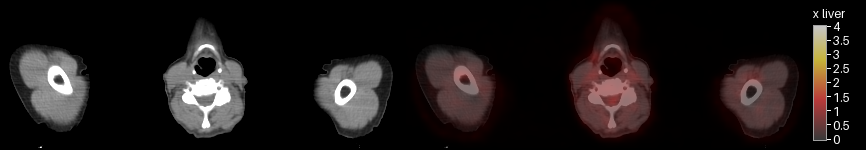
PET/CT with FDG, transverse slice; CT on the left, PET fused with CT on the right.
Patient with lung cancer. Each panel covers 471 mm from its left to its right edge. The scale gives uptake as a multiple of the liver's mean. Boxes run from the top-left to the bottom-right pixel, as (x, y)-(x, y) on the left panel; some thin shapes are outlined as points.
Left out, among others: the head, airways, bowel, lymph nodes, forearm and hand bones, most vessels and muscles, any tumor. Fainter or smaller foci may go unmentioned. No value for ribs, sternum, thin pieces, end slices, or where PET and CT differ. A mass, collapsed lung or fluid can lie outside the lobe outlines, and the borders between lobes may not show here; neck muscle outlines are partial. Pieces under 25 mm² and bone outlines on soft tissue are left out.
The slice passes through the middle of the neck.
| Structure | Location | Uptake |
|---|---|---|
| left deep back muscles (part) | (212, 110)-(225, 122) | - |
| left humerus | (335, 78)-(356, 104) | mean uptake 0.2 times the liver's |
| right humerus | (47, 65)-(71, 93) | mean uptake 0.4 times the liver's |
| cervical vertebrae (parts of two levels) | (182, 80)-(229, 114) and (216, 94)-(223, 99) and (202, 115)-(209, 127) | - |